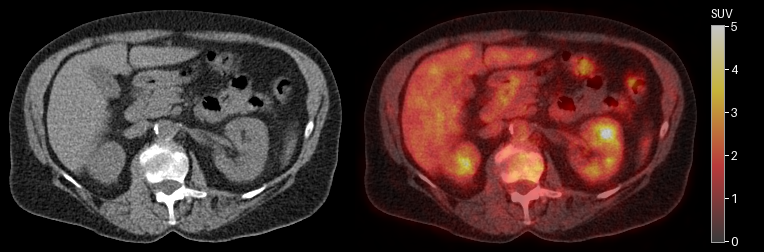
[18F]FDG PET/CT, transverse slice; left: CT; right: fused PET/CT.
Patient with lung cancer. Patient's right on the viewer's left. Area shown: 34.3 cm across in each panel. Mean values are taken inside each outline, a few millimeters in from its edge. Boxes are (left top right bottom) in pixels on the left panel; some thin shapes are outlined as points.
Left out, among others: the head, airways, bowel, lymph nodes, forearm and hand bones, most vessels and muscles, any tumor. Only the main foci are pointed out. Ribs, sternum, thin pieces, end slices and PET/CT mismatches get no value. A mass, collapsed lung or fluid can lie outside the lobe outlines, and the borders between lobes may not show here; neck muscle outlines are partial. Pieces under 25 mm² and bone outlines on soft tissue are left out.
Abdominal level.
Outlined structures:
- Gallbladder: (90 66 120 97); SUVmean 1.9, similar to the liver
- Left kidney: (215 117 267 180); SUVmean 2.6, above the liver
- Right kidney: (87 140 124 183); SUVmean 2.7, above the liver
- Liver: outline 118,43 126,46 128,64 131,47 135,46 186,47 195,49 197,54 174,63 131,65 127,73 111,73 103,65 91,65 90,79 106,95 107,116 93,138 86,163 78,171 70,170 54,153 48,140 47,111 54,78 74,55; SUVmean 2.1
- Pancreas: (142 86 180 117); SUVmean 1.9, similar to the liver
- Spleen: (284 138 295 162)
- Stomach: (135 67 197 88); SUVmean 1.9, similar to the liver
- Aorta: (155 120 175 137); SUVmean 2.0, similar to the liver
- Inferior vena cava: (131 120 147 136)
- Left deep back muscles: (178 197 234 230); SUVmean 0.7
- Right deep back muscles: (105 201 166 231); SUVmean 0.8
- Left psoas: (191 161 204 185)
- Right psoas: (131 161 143 193)
- Vertebrae (parts of two levels): (139 146 163 162) and (148 154 187 180) and outline 181,188 204,192 204,196 184,196 173,200 172,214 175,222 170,223 168,206 163,200 158,200 158,194 170,195
- Left ribs: (305 121 312 136) and (244 189 259 197)
On PET there is increased uptake at (245 128 257 139), in or next to the left kidney (peak above SUV 5, the top of the scale).